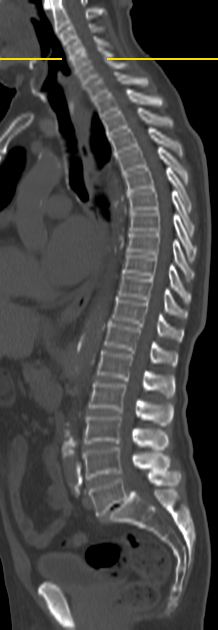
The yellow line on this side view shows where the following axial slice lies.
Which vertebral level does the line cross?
The line crosses the C5 vertebral body.
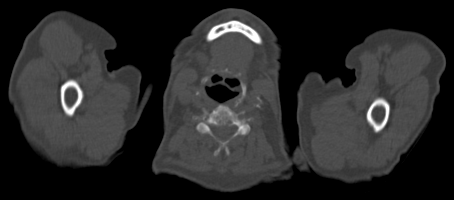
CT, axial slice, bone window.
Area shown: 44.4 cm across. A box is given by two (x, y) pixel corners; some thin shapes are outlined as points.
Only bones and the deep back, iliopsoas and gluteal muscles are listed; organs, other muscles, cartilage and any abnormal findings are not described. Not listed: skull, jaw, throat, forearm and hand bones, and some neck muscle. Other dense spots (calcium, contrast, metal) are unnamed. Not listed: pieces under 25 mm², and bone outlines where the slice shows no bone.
On this slice:
Part of C4: (218, 105)-(228, 109)
C5 vertebra: (193, 108)-(251, 137) and (196, 122)-(208, 132) and (215, 147)-(220, 155) and (225, 147)-(229, 154)
Part of C6: (202, 124)-(211, 134)
Left humerus: (366, 98)-(389, 133)
Right humerus: (61, 80)-(82, 117)
Left deep back muscles (part): (232, 148)-(243, 161)
Right deep back muscles (part): (195, 150)-(206, 160)